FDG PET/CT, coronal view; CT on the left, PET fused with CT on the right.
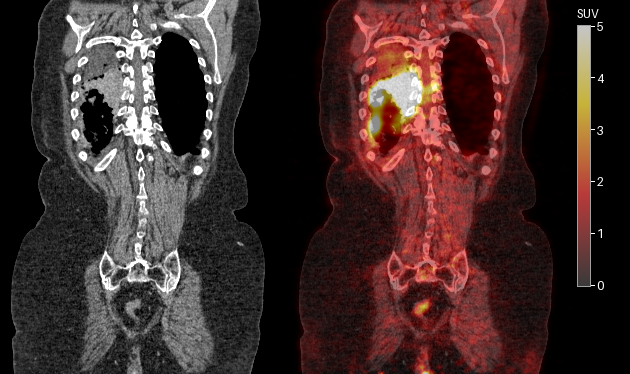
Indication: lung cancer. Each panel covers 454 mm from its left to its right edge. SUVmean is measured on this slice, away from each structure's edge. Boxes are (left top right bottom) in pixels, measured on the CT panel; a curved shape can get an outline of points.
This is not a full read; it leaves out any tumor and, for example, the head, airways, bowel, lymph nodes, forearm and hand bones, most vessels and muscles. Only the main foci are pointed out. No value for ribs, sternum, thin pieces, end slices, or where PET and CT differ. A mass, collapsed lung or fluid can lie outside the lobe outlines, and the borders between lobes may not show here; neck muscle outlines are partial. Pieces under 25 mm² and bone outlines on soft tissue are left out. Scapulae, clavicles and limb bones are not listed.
The plane lies in the back part of the trunk.
Outlined structures:
Lower lobe of the left lung: (153 44 204 153); mean SUV 0.5
Lower lobe of the right lung: (80 91 112 151) and (115 97 117 104) and (86 134 90 139)
Upper lobe of the left lung: (162 33 190 49)
Left paraspinal muscles: (143 148 182 262) and (138 4 156 35); mean SUV 1.4
Right paraspinal muscles: (100 138 137 266) and (113 9 131 36); mean SUV 1.1
Left gluteus maximus: (162 263 209 369); mean SUV 1.0
Right gluteus maximus: (85 263 114 362); mean SUV 0.9
Left pelvic bone: (163 249 179 291); mean SUV 1.5
Right pelvic bone: (100 251 112 279); mean SUV 1.1
Sacrum: (107 255 166 291); mean SUV 1.1
Vertebrae (parts of 17 levels): (132 4 136 12) and (132 19 136 25) and (151 23 155 28) and (130 29 140 38) and (118 37 152 51) and (140 49 145 57) and (126 50 132 58) and (129 66 132 74) and (142 66 148 77) and (143 80 148 90) and (130 81 133 87) and (129 95 132 102) and (144 95 148 101) and (122 106 136 126) and (140 106 151 126) and (123 127 131 134) and (133 127 155 143) and (149 142 156 148) and (137 149 143 160) and (149 157 152 159) and (137 167 143 179) and (137 183 145 197) and (139 200 146 213) and (139 219 145 224) and (137 232 143 236) and (135 244 140 253); mean SUV 1.6 outside the focus
Right ribs: (87 36 117 47) and (116 51 124 57) and (78 56 87 66) and (121 62 127 71) and (73 74 80 83) and (123 77 128 88) and (121 89 128 100) and (71 91 77 100) and (118 105 126 115) and (71 108 77 118) and (115 124 123 132) and (71 129 78 139) and outline 114,149 114,154 104,167 101,169 95,169 97,164 104,158 105,155 and (80 151 86 158)
Left ribs: (165 22 178 27) and (152 36 160 44) and (189 39 198 48) and (147 51 153 56) and (197 57 204 66) and (147 62 151 72) and (204 74 209 83) and (149 75 152 85) and (149 90 154 100) and (205 92 211 101) and (149 105 157 114) and (205 109 210 119) and (154 122 162 130) and (203 129 209 139) and (161 141 170 151) and (201 147 207 156) and (193 165 200 173)
Increased uptake in the chest, right of the midline, next to the lower lobe of the right lung covers (81 69 134 121) (peak above the display maximum of SUV 5). There is a focus of increased uptake in the chest, right of the midline, next to the lower lobe of the right lung (peak above the display maximum of SUV 5), at (80 113 92 134). There is a focus of increased uptake at the edge of the spine (SUV up to 4.5 here), at (140 85 149 90). Uptake next to a vertebra can come from degenerative change or muscle, though infection, inflammation or a tumor can look alike.